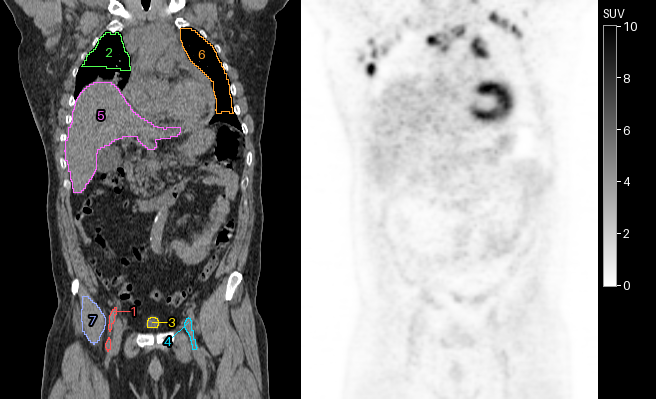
FDG PET/CT, coronal slice; left: CT; right: PET, darker meaning more uptake.
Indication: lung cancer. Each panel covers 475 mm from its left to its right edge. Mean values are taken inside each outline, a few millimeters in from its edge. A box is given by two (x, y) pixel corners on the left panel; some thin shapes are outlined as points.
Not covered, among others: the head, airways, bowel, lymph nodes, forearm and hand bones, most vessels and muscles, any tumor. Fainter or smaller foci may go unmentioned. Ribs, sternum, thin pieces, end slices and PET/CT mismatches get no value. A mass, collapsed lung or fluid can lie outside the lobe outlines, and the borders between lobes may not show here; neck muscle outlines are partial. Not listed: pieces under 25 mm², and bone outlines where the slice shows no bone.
The plane lies in the middle of the trunk.
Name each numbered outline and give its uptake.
1: right iliac or femoral artery
2: right upper lobe, SUVmean 0.5, well below the liver
3: urinary bladder, peak SUV 1.5 in this picture
4: left external iliac or femoral vein
5: liver, SUVmean 1.9
6: left upper lobe, SUVmean 0.6, well below the liver
7: right iliopsoas, SUVmean 0.7
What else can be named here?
Gallbladder: (97, 146)-(120, 171); SUVmean 1.4, below the liver
Left lower lobe: (210, 112)-(240, 128)
Right middle lobe: outline (80, 67) (105, 67) (106, 69) (119, 69) (120, 71) (129, 71) (129, 74) (125, 79) (121, 89) (119, 82) (123, 80) (123, 77) (119, 70) (114, 70) (112, 76) (100, 76) (97, 72) (96, 76) (90, 78) (88, 81) (85, 80) (83, 82) (80, 91) (77, 95) (74, 96) (76, 75); SUVmean 0.4, well below the liver
Pancreas: (131, 155)-(157, 196) and (178, 154)-(195, 166); SUVmean 1.6, below the liver
Stomach: (178, 129)-(214, 154); SUVmean 1.8, similar to the liver
Left thyroid lobe: (147, 0)-(160, 18) and (144, 13)-(145, 18); SUVmean 1.8, similar to the liver
Right thyroid lobe: (128, 0)-(143, 18); SUVmean 1.3, below the liver
Myocardium: outline (185, 77) (199, 77) (207, 82) (210, 88) (207, 113) (197, 123) (174, 121) (161, 110) (162, 103) (169, 111) (183, 118) (195, 118) (199, 115) (202, 110) (204, 96) (202, 88) (195, 83) (180, 85) (179, 87) (173, 85) (173, 82); SUVmean 4.7, well above the liver
Right atrium: (125, 79)-(158, 115); SUVmean 2.0, similar to the liver
Left ventricle: (159, 84)-(203, 117); SUVmean 4.7, well above the liver
Aorta: (138, 36)-(165, 95) and (149, 206)-(167, 252); SUVmean 1.3, below the liver
Left external iliac or femoral artery: (187, 307)-(193, 319)
Right external iliac or femoral vein: (111, 318)-(121, 349); SUVmean 1.1, below the liver
Portal and splenic vein: (147, 161)-(162, 169) and (168, 161)-(176, 164) and (127, 137)-(130, 139)
Pulmonary artery: (155, 51)-(174, 72); SUVmean 1.6, below the liver
Left gluteus minimus: (233, 290)-(238, 295)
Left iliopsoas: (198, 279)-(226, 355); SUVmean 0.9
Left ilium: (225, 270)-(241, 299); SUVmean 1.1
Left pubic bone near the pubic tubercle: (156, 332)-(173, 344); SUVmean 1.4
Right pubic bone near the pubic tubercle: (136, 333)-(152, 346); SUVmean 1.2
Right ilium: (70, 277)-(78, 295)
Left clavicle: (166, 0)-(184, 12); SUVmean 1.6
Right clavicle: (108, 0)-(130, 18); SUVmean 0.8
Right ribs: (107, 21)-(121, 31) and (92, 37)-(97, 46) and (81, 52)-(85, 59) and (72, 67)-(77, 76) and (70, 96)-(73, 106) and (65, 116)-(70, 123) and (61, 135)-(64, 139) and (60, 157)-(64, 168)
Left ribs: (175, 19)-(188, 27) and (199, 30)-(206, 36) and (214, 45)-(219, 51) and (223, 64)-(226, 70) and (230, 84)-(235, 95) and (234, 107)-(239, 113) and (241, 124)-(246, 134) and (247, 152)-(251, 164) and (241, 176)-(247, 184)
Focal uptake in the chest, right of the midline, next to a right rib, at (64, 62)-(75, 78): peak above SUV 10, the top of the scale. Increased uptake in the chest, near the midline, next to the aorta covers (124, 24)-(164, 53) (peak above SUV 10, the top of the scale). A focus of increased uptake lies in the chest, left of the midline, next to the left upper lobe and the pulmonary artery, at (168, 34)-(188, 59); peak SUV 8.9 in this picture. There is a focus of increased uptake in the chest, left of the midline (peak SUV 7.7 in this picture), at (186, 11)-(220, 38). A focus of increased uptake lies at the level of the chest, 13 cm right of the midline, at (67, 37)-(76, 59); peak SUV 5.7 in this picture. There is a focus of increased uptake in the chest, right of the midline, next to a right rib (peak SUV 3.9 in this picture), at (79, 47)-(86, 53).